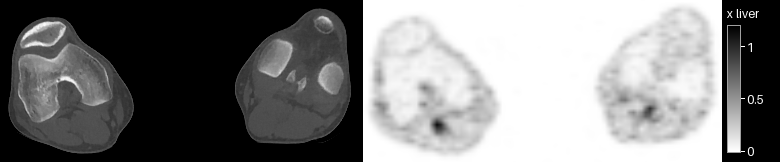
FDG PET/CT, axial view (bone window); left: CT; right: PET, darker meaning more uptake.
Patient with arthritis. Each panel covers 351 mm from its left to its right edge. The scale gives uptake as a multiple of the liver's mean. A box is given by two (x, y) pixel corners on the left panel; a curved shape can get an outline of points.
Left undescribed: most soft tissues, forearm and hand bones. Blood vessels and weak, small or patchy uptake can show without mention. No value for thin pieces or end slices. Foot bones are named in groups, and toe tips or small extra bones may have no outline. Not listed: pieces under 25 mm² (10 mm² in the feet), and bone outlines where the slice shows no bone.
Level of the knees.
| Structure | Location | Uptake |
|---|---|---|
| left femur | (259, 38)-(295, 78) and (314, 61)-(342, 96) | mean uptake 0.1 times the liver's |
| right femur | (18, 42)-(111, 121) | mean uptake 0.1 times the liver's |
| left patella | (314, 14)-(333, 30) | - |
| right patella | (19, 21)-(64, 47) | mean uptake 0.1 times the liver's |
| left tibia | (287, 70)-(309, 95) | - |